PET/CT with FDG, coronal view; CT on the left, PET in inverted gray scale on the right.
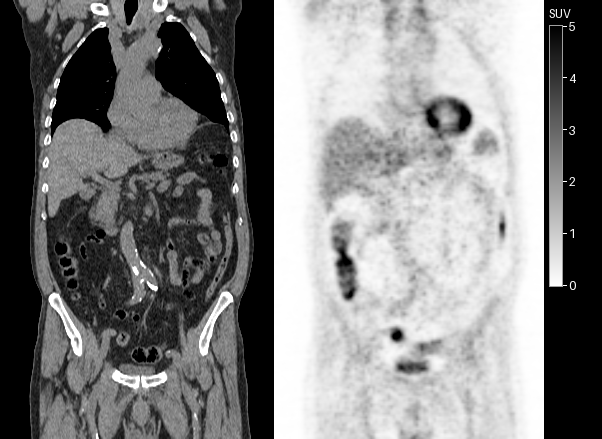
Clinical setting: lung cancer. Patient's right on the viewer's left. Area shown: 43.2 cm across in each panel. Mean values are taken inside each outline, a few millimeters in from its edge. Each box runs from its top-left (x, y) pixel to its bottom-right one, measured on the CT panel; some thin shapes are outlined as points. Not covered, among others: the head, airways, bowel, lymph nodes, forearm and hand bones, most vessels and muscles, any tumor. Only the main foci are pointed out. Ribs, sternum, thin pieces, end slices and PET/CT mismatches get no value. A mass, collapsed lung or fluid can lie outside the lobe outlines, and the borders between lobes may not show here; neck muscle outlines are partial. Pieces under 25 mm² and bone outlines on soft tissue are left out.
The plane lies in the middle of the trunk.
Anatomy and uptake:
Urinary bladder: (119, 364) to (154, 374); peak SUV 4.5 in this picture
Liver: (46, 133) to (146, 217); SUVmean 2.0
Right lower lobe: outline (63, 114) (94, 116) (103, 120) (109, 127) (103, 130) (97, 123) (93, 123) (85, 117) (70, 117) (61, 121) (51, 132) (51, 120)
Right middle lobe: (53, 96) to (111, 125); SUVmean 0.4
Left upper lobe: (156, 23) to (227, 127); SUVmean 0.4
Right upper lobe: (56, 28) to (114, 100); SUVmean 0.4
Pancreas: (95, 189) to (118, 220) and (142, 173) to (168, 181); SUVmean 1.2
Stomach: (152, 152) to (183, 170); SUVmean 1.5
Left thyroid lobe: (130, 6) to (142, 31); SUVmean 1.6
Right thyroid lobe: (113, 0) to (125, 25) and (127, 26) to (129, 31)
Myocardium: outline (163, 98) (182, 99) (197, 114) (197, 125) (193, 134) (188, 137) (188, 140) (178, 145) (165, 145) (161, 142) (147, 121) (154, 103); SUVmean 3.0
Right atrium: (107, 98) to (137, 143); SUVmean 1.3
Left ventricle: (159, 103) to (191, 138); SUVmean 2.8
Right ventricle: (136, 118) to (166, 149); SUVmean 1.4
Aorta: (117, 36) to (160, 115) and outline (128, 219) (132, 221) (132, 237) (139, 260) (150, 272) (145, 273) (144, 277) (137, 273) (126, 260) (120, 245) (121, 227); SUVmean 1.2
Left common iliac artery: (145, 274) to (157, 290); SUVmean 0.8
Left external iliac artery: (166, 349) to (174, 354)
Right iliac artery: (130, 278) to (144, 303); SUVmean 1.6
Right external iliac artery: (102, 328) to (114, 335)
Left external iliac or femoral vein: (172, 351) to (180, 369)
Left femoral vein: (181, 379) to (185, 385)
Right external iliac vein: (100, 334) to (109, 357); SUVmean 0.9
Right iliac vein: (133, 283) to (136, 288)
Portal and splenic vein: (89, 173) to (119, 188) and (145, 182) to (154, 188); SUVmean 1.0
Main pulmonary artery: (140, 75) to (160, 102); SUVmean 1.3
Left gluteus medius: (221, 311) to (233, 355); SUVmean 0.8
Right gluteus medius: (41, 323) to (53, 365); SUVmean 0.8
Left gluteus minimus: (212, 317) to (224, 359); SUVmean 0.7
Right gluteus minimus: (53, 311) to (66, 355); SUVmean 0.8
Left iliopsoas: outline (216, 298) (209, 320) (205, 323) (197, 340) (198, 354) (211, 373) (210, 385) (207, 389) (204, 389) (194, 373) (189, 370) (181, 355) (180, 328) (181, 326) (183, 331) (187, 332) (189, 328) (196, 325); SUVmean 1.2
Right iliopsoas: outline (67, 310) (71, 311) (82, 325) (85, 325) (97, 336) (99, 354) (96, 359) (92, 360) (87, 369) (83, 361) (81, 334) (73, 324) and (67, 373) to (85, 391); SUVmean 1.0
Left ilium: outline (222, 291) (227, 291) (232, 296) (232, 301) (229, 301) (218, 313) (211, 328) (207, 352) (202, 355) (199, 350) (200, 336) (206, 323) (210, 320); SUVmean 1.2
Left pubic bone: (140, 371) to (166, 389); SUVmean 1.3
Right ilium: outline (51, 293) (57, 293) (66, 314) (80, 336) (80, 355) (75, 354) (72, 348) (62, 317) (49, 303) (49, 295); SUVmean 1.1
Right pubic bone: (112, 370) to (138, 389); SUVmean 1.4
Left clavicle: (153, 0) to (166, 12); SUVmean 0.7
Right clavicle: (90, 4) to (107, 16); SUVmean 0.7
Right ribs: (92, 23) to (104, 31) and (77, 38) to (83, 46) and (63, 56) to (70, 67) and (54, 79) to (59, 87) and (49, 98) to (55, 108) and (45, 116) to (50, 127) and (44, 135) to (50, 145) and (43, 158) to (47, 168) and (42, 184) to (47, 190)
Left ribs: (166, 15) to (179, 22) and (189, 32) to (195, 40) and (200, 51) to (209, 63) and (216, 73) to (221, 83) and (221, 94) to (225, 102) and (226, 113) to (232, 121) and (230, 131) to (235, 142) and (233, 156) to (237, 166) and (233, 182) to (237, 192)
On PET there is increased uptake at (125, 366) to (129, 369), in or next to the urinary bladder (peak SUV 4.5 in this picture).
Focal uptake in the lower neck, left of the midline, next to the left thyroid lobe, at (142, 9) to (149, 14): peak SUV 3.2 in this picture.
Further areas of uptake in the abdomen or pelvis: (64, 248) to (77, 267), (118, 330) to (127, 340), (71, 289) to (79, 297) and (73, 268) to (77, 271); brightest of these: peak above SUV 5, the top of the scale.